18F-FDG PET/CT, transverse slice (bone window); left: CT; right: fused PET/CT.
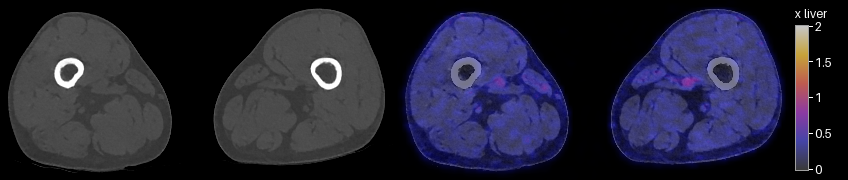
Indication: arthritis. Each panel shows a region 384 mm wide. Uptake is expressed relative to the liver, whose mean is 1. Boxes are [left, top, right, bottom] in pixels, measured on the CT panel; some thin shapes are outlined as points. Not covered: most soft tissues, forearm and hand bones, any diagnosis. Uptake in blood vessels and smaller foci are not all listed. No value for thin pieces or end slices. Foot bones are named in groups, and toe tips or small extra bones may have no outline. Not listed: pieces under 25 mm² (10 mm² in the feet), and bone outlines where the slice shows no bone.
Thigh level.
Left femur, [311, 55, 342, 90], mean uptake 0.1 times the liver's. Right femur, [53, 57, 84, 88], mean uptake 0.1 times the liver's.